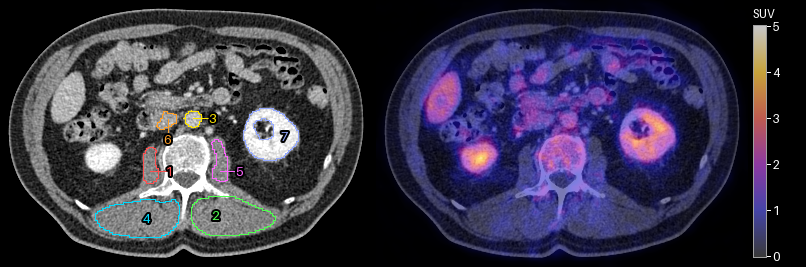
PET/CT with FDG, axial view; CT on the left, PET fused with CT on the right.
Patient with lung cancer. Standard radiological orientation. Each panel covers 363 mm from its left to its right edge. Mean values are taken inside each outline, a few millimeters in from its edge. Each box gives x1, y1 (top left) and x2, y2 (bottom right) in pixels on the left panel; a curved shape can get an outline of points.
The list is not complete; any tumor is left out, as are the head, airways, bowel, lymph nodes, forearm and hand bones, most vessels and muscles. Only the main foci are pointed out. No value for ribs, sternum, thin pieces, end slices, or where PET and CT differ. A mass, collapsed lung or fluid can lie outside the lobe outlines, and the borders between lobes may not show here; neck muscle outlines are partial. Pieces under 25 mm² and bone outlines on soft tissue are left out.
Abdominal level.
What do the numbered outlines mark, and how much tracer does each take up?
1: right psoas muscle, mean SUV 0.7
2: left paraspinal muscles, mean SUV 0.6
3: aorta, mean SUV 1.8
4: right paraspinal muscles, mean SUV 0.6
5: left psoas muscle, mean SUV 0.9
6: IVC
7: left kidney, mean SUV 2.5
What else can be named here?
Right kidney: x1=85 y1=144 x2=121 y2=172; mean SUV 3.0
Liver: x1=51 y1=71 x2=84 y2=121; mean SUV 2.1
Pancreas: x1=148 y1=93 x2=178 y2=106
Vertebra: outline 183,134 199,136 207,142 210,161 204,171 205,181 227,195 207,189 192,190 182,215 183,196 178,189 165,195 151,193 140,197 140,194 163,183 166,145; mean SUV 1.9
Right rib: x1=75 y1=199 x2=87 y2=207
Left ribs: x1=325 y1=157 x2=330 y2=166 and x1=285 y1=198 x2=293 y2=203